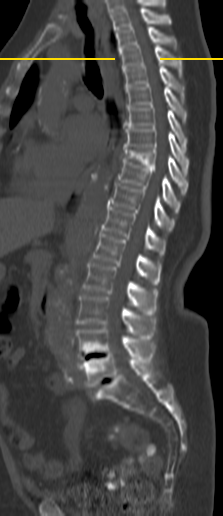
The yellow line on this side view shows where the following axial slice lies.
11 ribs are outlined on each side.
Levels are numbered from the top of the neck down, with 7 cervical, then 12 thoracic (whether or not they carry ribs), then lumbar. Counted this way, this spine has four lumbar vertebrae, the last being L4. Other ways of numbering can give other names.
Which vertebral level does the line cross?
The slice is at T3.
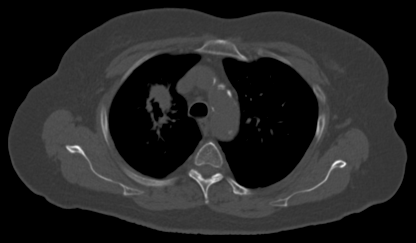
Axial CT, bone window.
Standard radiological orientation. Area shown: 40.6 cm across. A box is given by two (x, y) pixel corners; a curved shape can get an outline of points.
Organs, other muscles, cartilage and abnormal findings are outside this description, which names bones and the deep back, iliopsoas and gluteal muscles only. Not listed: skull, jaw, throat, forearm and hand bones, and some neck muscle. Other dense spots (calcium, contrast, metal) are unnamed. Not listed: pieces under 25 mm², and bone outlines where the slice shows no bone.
T3 vertebra at (195, 142)-(222, 166) and outline (191, 170) (196, 170) (204, 179) (222, 175) (220, 180) (214, 181) (206, 189) (206, 202) (200, 184) (189, 175). The left 2nd rib is at (263, 50)-(291, 65). Left 3rd rib at (314, 86)-(325, 103). Left 4th rib: (227, 177)-(251, 194) and (315, 115)-(323, 141). The right 2nd rib is at (121, 50)-(161, 81). The right 3rd rib is at (101, 107)-(108, 145). The right 4th rib is at (124, 169)-(178, 185). Sternum: (198, 40)-(241, 58). Left scapula at outline (338, 159) (343, 160) (345, 165) (343, 167) (334, 168) (326, 180) (317, 187) (308, 191) (293, 194) (288, 199) (286, 205) (278, 205) (272, 202) (285, 198) (295, 192) (313, 187) (325, 177) (332, 163). The right scapula is at outline (67, 145) (78, 145) (94, 170) (102, 176) (136, 188) (140, 192) (124, 194) (118, 183) (98, 176) (90, 168) (86, 159) (79, 153) (70, 152) (66, 148). The left deep back muscles are at (211, 184)-(234, 205). Right deep back muscles at (171, 181)-(200, 202).